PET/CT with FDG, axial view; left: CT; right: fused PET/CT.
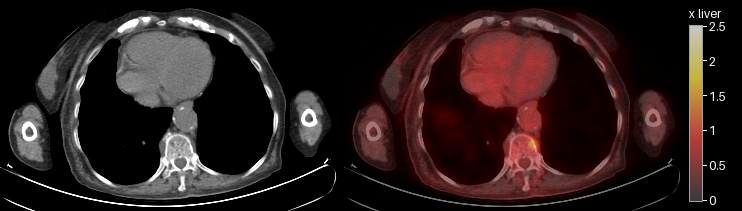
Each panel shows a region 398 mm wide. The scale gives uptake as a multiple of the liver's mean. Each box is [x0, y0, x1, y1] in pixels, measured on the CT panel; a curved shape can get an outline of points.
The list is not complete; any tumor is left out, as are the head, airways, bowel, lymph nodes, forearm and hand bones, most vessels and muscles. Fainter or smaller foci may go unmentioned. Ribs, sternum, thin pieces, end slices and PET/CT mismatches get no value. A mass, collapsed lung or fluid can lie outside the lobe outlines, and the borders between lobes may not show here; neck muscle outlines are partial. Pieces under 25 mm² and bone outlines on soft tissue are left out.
The slice passes through the chest.
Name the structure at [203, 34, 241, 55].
Upper lobe of the left lung.
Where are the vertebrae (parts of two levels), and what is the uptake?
At [163, 134, 199, 178] and [179, 177, 184, 190]; about 0.8 x liver.
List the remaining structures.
Right humerus: [22, 121, 36, 140]; about 0.4 x liver
Left ribs: [229, 36, 238, 43] and [251, 59, 260, 70] and [265, 85, 271, 97] and [273, 113, 277, 130] and [245, 157, 264, 175] and [196, 157, 218, 174]
Aorta: [172, 106, 197, 130]; about 0.7 x liver
Right ribs: [87, 49, 98, 62] and [77, 76, 84, 89] and [75, 103, 79, 116] and [74, 129, 79, 148] and [148, 160, 165, 180] and [94, 172, 112, 185]
Left atrium: [168, 88, 183, 97]
Lower lobe of the left lung: [197, 51, 273, 173]; about 0.1 x liver
Lower lobe of the right lung: [79, 90, 171, 183]; about 0.2 x liver
Left paraspinal muscles: [186, 174, 223, 188]; about 0.4 x liver
Right paraspinal muscles: [146, 176, 178, 191]; about 0.3 x liver
Heart muscle: outline 189,37 204,41 209,46 214,61 208,83 193,96 184,94 200,83 207,68 207,56 200,45 185,43 179,49 167,75 168,86 161,80 162,67 168,54 180,41
Middle lobe of the right lung: [80, 39, 118, 98]; about 0.1 x liver
Left humerus: [301, 109, 316, 126]
Right atrium: [116, 60, 160, 106]; about 0.7 x liver
Right ventricle: [127, 32, 183, 78]; about 0.7 x liver
Left ventricle: [167, 43, 206, 93]; about 0.7 x liver